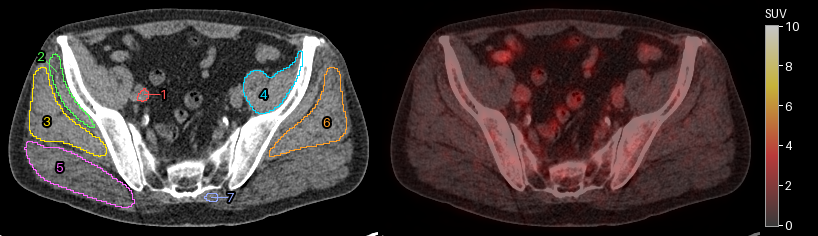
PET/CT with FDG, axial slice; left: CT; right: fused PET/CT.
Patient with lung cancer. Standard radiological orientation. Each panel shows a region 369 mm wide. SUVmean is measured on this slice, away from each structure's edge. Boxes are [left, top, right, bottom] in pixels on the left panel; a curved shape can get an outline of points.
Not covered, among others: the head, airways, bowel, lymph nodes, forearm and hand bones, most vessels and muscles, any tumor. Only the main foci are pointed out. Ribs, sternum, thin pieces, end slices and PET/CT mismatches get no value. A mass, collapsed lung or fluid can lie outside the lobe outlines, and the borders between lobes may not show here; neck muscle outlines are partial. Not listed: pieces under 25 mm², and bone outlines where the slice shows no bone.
The slice passes through the pelvis.
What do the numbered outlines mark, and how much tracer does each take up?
1: right iliac vein
2: right gluteus minimus, mean SUV 0.8
3: right gluteus medius, mean SUV 0.7
4: left iliopsoas muscle, mean SUV 0.8
5: right gluteus maximus, mean SUV 0.6
6: left gluteus medius, mean SUV 0.8
7: left paraspinal muscles
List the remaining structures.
Left iliac artery: [235, 87, 242, 93]
Right iliac artery: [130, 85, 142, 100]
Left iliac vein: [230, 94, 242, 107]
Right paraspinal muscles: [155, 191, 166, 198]
Left gluteus maximus: [238, 148, 348, 204]; mean SUV 0.6
Left gluteus minimus: outline 318,51 325,59 319,92 302,118 284,123 306,92 312,62; mean SUV 0.8
Right iliopsoas muscle: [75, 45, 131, 107]; mean SUV 0.7
Left iliac bone: outline 306,36 316,37 320,44 313,53 305,92 296,107 277,125 249,177 240,186 230,189 233,156 241,128 252,117 276,110 289,95 303,66; mean SUV 1.5
Right iliac bone: outline 60,36 66,36 88,92 104,107 122,116 139,165 139,189 133,189 121,177 100,127 73,96 64,70 63,50 56,40; mean SUV 1.5
Sacrum: outline 130,127 139,133 140,140 154,159 154,170 161,181 169,178 167,168 186,161 202,161 202,178 212,178 217,165 210,160 210,154 219,150 237,131 231,173 220,187 203,190 196,197 183,195 178,198 165,190 150,189 143,183; mean SUV 1.4